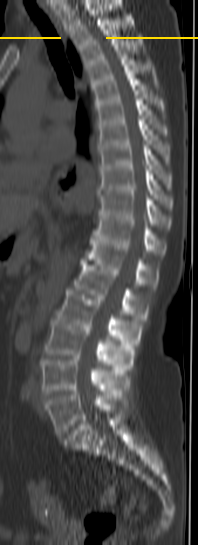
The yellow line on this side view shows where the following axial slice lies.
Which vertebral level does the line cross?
The slice is at T2.
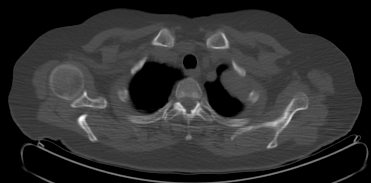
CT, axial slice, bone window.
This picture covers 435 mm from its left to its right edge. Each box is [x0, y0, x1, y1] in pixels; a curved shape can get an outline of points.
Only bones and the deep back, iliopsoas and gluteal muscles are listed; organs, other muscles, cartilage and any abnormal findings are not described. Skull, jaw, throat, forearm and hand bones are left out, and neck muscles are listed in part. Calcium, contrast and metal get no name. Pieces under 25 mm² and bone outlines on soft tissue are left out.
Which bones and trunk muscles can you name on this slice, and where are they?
Labeled structures:
- T2 vertebra: [175, 78, 201, 98]
- Part of T3: [164, 102, 211, 121] and [186, 135, 190, 139]
- Left 1st rib: [233, 62, 244, 76]
- Left 2nd rib: [248, 91, 258, 103]
- Left 3rd rib: outline 202,97 219,117 247,120 240,126 228,126 219,123 211,117 212,114 209,110 202,105
- Right 1st rib: [132, 58, 144, 74]
- Right 2nd rib: [118, 90, 128, 101]
- Right 3rd rib: outline 173,99 172,105 166,110 163,117 153,122 139,123 132,121 130,118 151,115
- Left clavicle: [207, 32, 229, 49]
- Right clavicle: [150, 29, 173, 46]
- Right humerus: [49, 63, 84, 102]
- Left scapula: outline 299,92 306,95 307,107 293,114 289,125 278,136 275,146 267,146 274,135 274,131 267,126 233,138 233,135 246,127 274,121
- Right scapula: outline 84,90 89,97 101,96 106,101 104,107 89,109 86,117 95,140 91,140 77,123 84,109 73,107 69,103
- Left deep back muscles: [192, 118, 212, 138]
- Right deep back muscles: [162, 115, 184, 136]